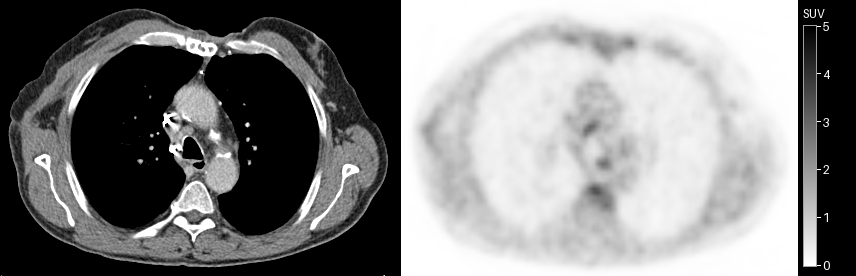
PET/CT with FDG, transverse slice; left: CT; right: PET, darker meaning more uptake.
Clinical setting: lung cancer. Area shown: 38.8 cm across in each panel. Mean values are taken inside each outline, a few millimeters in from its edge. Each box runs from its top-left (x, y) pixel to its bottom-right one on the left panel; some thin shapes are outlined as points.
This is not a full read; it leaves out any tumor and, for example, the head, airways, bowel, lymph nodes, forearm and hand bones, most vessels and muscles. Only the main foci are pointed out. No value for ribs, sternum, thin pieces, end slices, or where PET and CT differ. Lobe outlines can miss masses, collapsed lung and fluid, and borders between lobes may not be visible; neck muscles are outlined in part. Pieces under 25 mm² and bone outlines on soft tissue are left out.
The slice passes through the chest.
Lower lobe of the left lung, (218, 189) to (299, 233), mean SUV 0.3. Upper lobe of the left lung, (205, 55) to (317, 199), mean SUV 0.4. Upper lobe of the right lung (72, 46) to (202, 227): mean SUV 0.4. Aorta (175, 86) to (217, 128) and (205, 157) to (237, 191): mean SUV 1.3. The left paraspinal muscles are at (197, 231) to (231, 253), mean SUV 1.2. Right paraspinal muscles, (151, 229) to (188, 251), mean SUV 1.1. Left scapula at outline (346, 164) (354, 165) (358, 170) (344, 179) (340, 194) (328, 211) (311, 228) (314, 219) (330, 205) (340, 189) (342, 169). Right scapula: outline (43, 154) (50, 158) (49, 168) (53, 187) (59, 199) (68, 208) (73, 220) (72, 225) (68, 220) (66, 210) (54, 195) (49, 173) (35, 161). Sternum: (186, 38) to (217, 57). Vertebra (175, 182) to (213, 213) and outline (177, 217) (188, 225) (200, 225) (211, 220) (214, 227) (201, 230) (192, 239) (191, 234) (184, 227) (175, 224) (174, 220): mean SUV 2.4. The right ribs are at (135, 37) to (145, 44) and (69, 66) to (96, 113) and outline (68, 165) (76, 177) (90, 215) (81, 207) (72, 190) (68, 176) and (137, 204) to (177, 236). Left ribs at (263, 45) to (277, 58) and (309, 88) to (325, 136) and outline (317, 175) (319, 175) (319, 182) (310, 207) (305, 212) (305, 215) (295, 222) (300, 218) (300, 208) (305, 202) (309, 189).